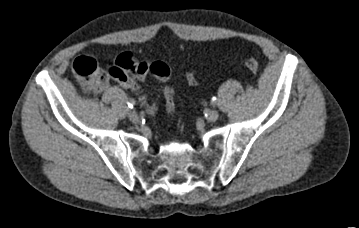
CT, axial slice, soft-tissue window.
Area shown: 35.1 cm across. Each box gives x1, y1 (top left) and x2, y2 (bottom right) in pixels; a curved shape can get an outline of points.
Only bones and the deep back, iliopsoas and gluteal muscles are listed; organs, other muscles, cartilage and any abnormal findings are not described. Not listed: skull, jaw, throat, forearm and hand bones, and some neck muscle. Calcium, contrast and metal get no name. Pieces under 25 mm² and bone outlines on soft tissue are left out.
The slice passes through the pelvis.
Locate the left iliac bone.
Outline 287,54 296,57 296,66 290,79 286,106 278,118 255,137 235,175 223,184 220,161 230,135 228,127 253,119 267,107 282,76.
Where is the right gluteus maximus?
At x1=42 y1=164 x2=138 y2=207.
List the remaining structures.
Left gluteus medius: outline 311,84 318,88 322,101 322,124 318,135 307,143 273,153 247,166 253,148 299,113
Left paraspinal muscles: x1=188 y1=191 x2=207 y2=203
Sacrum: x1=120 y1=127 x2=229 y2=193
Right paraspinal muscles: x1=148 y1=190 x2=173 y2=204
Left gluteus minimus: outline 296,68 301,68 306,76 298,109 289,120 267,130 287,106
Right iliac bone: outline 43,70 47,71 70,110 85,124 100,130 118,131 132,168 132,189 120,183 89,141 71,132 57,118 45,90 36,81 37,74
Right iliopsoas muscle: x1=60 y1=82 x2=125 y2=127
Left iliopsoas muscle: x1=217 y1=59 x2=284 y2=120
Right gluteus minimus: outline 37,90 41,91 53,115 79,137 82,143 56,132 46,124 34,96
Right gluteus medius: outline 26,104 35,107 42,123 54,134 96,154 104,164 104,172 88,172 48,160 29,146 22,121
Left gluteus maximus: x1=226 y1=153 x2=310 y2=200